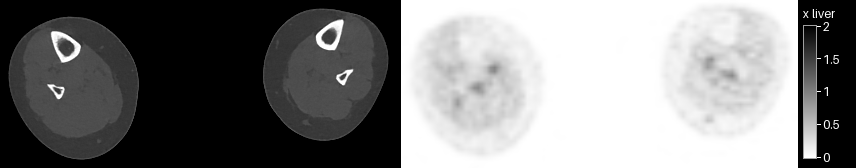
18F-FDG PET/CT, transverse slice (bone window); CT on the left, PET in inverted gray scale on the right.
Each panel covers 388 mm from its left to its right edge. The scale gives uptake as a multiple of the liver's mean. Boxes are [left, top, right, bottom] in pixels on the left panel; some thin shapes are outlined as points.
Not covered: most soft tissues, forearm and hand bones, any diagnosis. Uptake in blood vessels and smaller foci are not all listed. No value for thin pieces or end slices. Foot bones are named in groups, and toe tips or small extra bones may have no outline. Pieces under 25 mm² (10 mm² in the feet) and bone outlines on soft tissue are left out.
Lower legs.
Left fibula: [336, 68, 352, 84]. Right fibula: [47, 83, 63, 99]. Left tibia [315, 19, 344, 50]: mean uptake 0.1 times the liver's. Right tibia, [50, 29, 80, 62], mean uptake 0.2 times the liver's.